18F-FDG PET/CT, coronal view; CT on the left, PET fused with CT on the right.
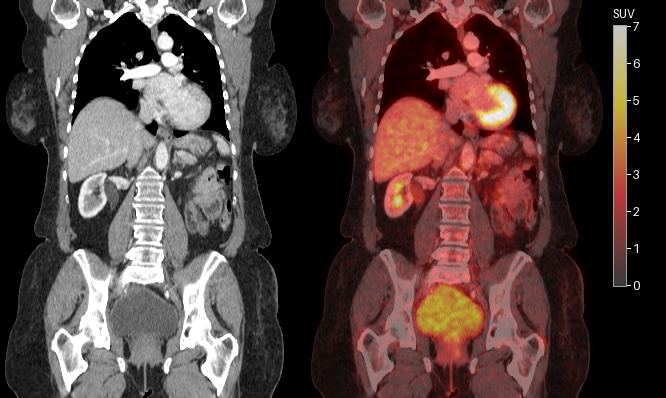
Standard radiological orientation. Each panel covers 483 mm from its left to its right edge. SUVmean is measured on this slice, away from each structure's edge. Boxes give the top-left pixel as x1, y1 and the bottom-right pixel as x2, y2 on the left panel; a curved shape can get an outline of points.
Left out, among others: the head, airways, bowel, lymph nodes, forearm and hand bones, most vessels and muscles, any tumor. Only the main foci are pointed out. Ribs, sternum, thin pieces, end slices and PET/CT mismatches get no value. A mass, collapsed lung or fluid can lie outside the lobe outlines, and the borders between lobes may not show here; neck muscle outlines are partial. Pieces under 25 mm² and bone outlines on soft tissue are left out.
The plane lies in the middle of the trunk.
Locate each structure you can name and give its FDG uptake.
Outlined structures:
Left adrenal gland: x1=172 y1=154 x2=182 y2=166
Urinary bladder: x1=111 y1=295 x2=176 y2=335; peak SUV 5.6 in this picture
Right kidney: x1=78 y1=173 x2=105 y2=217; SUVmean 3.3, similar to the liver
Liver: x1=68 y1=98 x2=135 y2=181 and x1=142 y1=131 x2=154 y2=147; SUVmean 3.0
Left lower lobe: x1=202 y1=115 x2=228 y2=140 and x1=174 y1=131 x2=185 y2=136; SUVmean 0.3, well below the liver
Right lower lobe: x1=73 y1=84 x2=137 y2=119 and x1=149 y1=124 x2=156 y2=132; SUVmean 0.7, well below the liver
Right middle lobe: x1=77 y1=77 x2=131 y2=89
Left upper lobe: x1=159 y1=15 x2=223 y2=115; SUVmean 0.7, well below the liver
Right upper lobe: x1=77 y1=13 x2=149 y2=82; SUVmean 0.6, well below the liver
Pancreas: x1=180 y1=154 x2=196 y2=164; SUVmean 2.2, below the liver
Spleen: x1=213 y1=135 x2=229 y2=155; SUVmean 1.7, below the liver
Stomach: x1=172 y1=135 x2=210 y2=155; SUVmean 2.1, below the liver
Myocardium: outline 189,83 198,84 203,88 210,99 211,110 206,121 200,127 178,129 171,125 169,115 176,122 190,124 204,114 204,99 202,96 195,89 183,87; SUVmean 4.0, above the liver
Left atrium: x1=145 y1=75 x2=182 y2=112; SUVmean 2.5, below the liver
Right atrium: x1=140 y1=98 x2=159 y2=115; SUVmean 2.0, below the liver
Left ventricle: x1=171 y1=88 x2=203 y2=123; SUVmean 5.3, above the liver
Aorta: x1=155 y1=143 x2=168 y2=170 and x1=157 y1=36 x2=172 y2=48; SUVmean 2.5, below the liver
Left iliac vein: x1=169 y1=287 x2=177 y2=303
Inferior vena cava: outline 140,107 143,113 151,116 151,123 143,126 144,132 140,139 141,153 137,162 129,170 127,156 136,134 136,122 138,121; SUVmean 2.3, below the liver
Portal and splenic vein: x1=176 y1=152 x2=184 y2=157
Pulmonary artery: x1=127 y1=64 x2=159 y2=78 and x1=162 y1=53 x2=174 y2=67; SUVmean 2.2, below the liver
Left gluteus medius: x1=212 y1=263 x2=240 y2=329; SUVmean 0.8
Right gluteus medius: x1=47 y1=257 x2=79 y2=331; SUVmean 0.8
Left gluteus minimus: outline 206,287 210,291 211,307 220,325 221,329 219,331 209,320 202,301; SUVmean 0.8
Right gluteus minimus: outline 83,287 86,287 86,292 88,293 86,309 75,326 65,329 65,325 72,320 75,314 82,296; SUVmean 0.9
Left iliopsoas: outline 164,186 168,190 168,194 184,227 185,251 182,255 181,266 185,267 193,259 201,261 201,267 196,272 196,275 191,281 184,284 181,282 177,265 171,260 168,240 164,234 167,222 164,217 164,207 167,204 167,199 164,196; SUVmean 1.0
Right psoas: x1=108 y1=186 x2=133 y2=256; SUVmean 1.0
Right iliopsoas: x1=89 y1=253 x2=109 y2=277
Left ilium and acetabulum: outline 212,252 219,253 225,260 221,260 218,263 203,287 201,301 203,302 203,311 210,323 210,328 191,329 188,335 194,344 193,346 180,348 183,321 185,320 183,291 187,285 195,283 201,277 204,265; SUVmean 1.0
Left inferior pubic (ischiopubic) ramus: x1=163 y1=359 x2=170 y2=373
Right ilium and acetabulum: x1=73 y1=250 x2=109 y2=348; SUVmean 1.0
Right inferior pubic (ischiopubic) ramus: x1=118 y1=357 x2=124 y2=371
Sacrum: x1=122 y1=265 x2=162 y2=282; SUVmean 1.7
Left clavicle: x1=188 y1=9 x2=196 y2=16
Right clavicle: x1=104 y1=9 x2=111 y2=16
Left femur: x1=188 y1=325 x2=237 y2=393; SUVmean 0.9
Right femur: x1=52 y1=323 x2=99 y2=389; SUVmean 0.8
Left humerus: x1=217 y1=0 x2=245 y2=23; SUVmean 0.7
Right humerus: x1=51 y1=0 x2=78 y2=25; SUVmean 0.7
Left scapula: x1=207 y1=8 x2=211 y2=12 and x1=226 y1=24 x2=231 y2=27
Right scapula: x1=65 y1=23 x2=75 y2=29 and x1=56 y1=79 x2=58 y2=95 and x1=87 y1=9 x2=91 y2=14
Vertebrae (parts of 8 levels): x1=158 y1=0 x2=167 y2=1 and x1=129 y1=0 x2=167 y2=18 and x1=143 y1=19 x2=154 y2=27 and x1=138 y1=167 x2=160 y2=177 and x1=134 y1=182 x2=163 y2=200 and x1=133 y1=203 x2=163 y2=222 and x1=134 y1=225 x2=162 y2=245 and x1=126 y1=248 x2=162 y2=266; SUVmean 1.8
Right ribs: outline 125,2 128,2 132,7 128,8 125,12 122,12 116,20 110,23 110,19 113,15 119,13 122,10 and x1=136 y1=13 x2=139 y2=16 and x1=89 y1=32 x2=96 y2=38 and x1=80 y1=45 x2=85 y2=52 and x1=75 y1=56 x2=79 y2=65 and x1=73 y1=75 x2=77 y2=82 and x1=72 y1=92 x2=75 y2=98 and x1=68 y1=105 x2=72 y2=114 and x1=67 y1=124 x2=70 y2=132 and x1=64 y1=146 x2=66 y2=157 and x1=63 y1=171 x2=65 y2=179 and x1=65 y1=195 x2=67 y2=202
Left ribs: x1=166 y1=6 x2=174 y2=12 and x1=181 y1=15 x2=194 y2=25 and x1=204 y1=34 x2=210 y2=38 and x1=215 y1=47 x2=219 y2=53 and x1=219 y1=60 x2=223 y2=68 and x1=221 y1=75 x2=224 y2=82 and x1=223 y1=92 x2=227 y2=98 and x1=224 y1=105 x2=228 y2=112 and x1=226 y1=120 x2=229 y2=130 and x1=232 y1=145 x2=234 y2=153 and x1=234 y1=171 x2=236 y2=179 and x1=232 y1=197 x2=235 y2=202
Increased uptake in or close to the right kidney lies at x1=87 y1=195 x2=95 y2=206 and x1=89 y1=184 x2=94 y2=189; highest among them: peak SUV 6.7 in this picture.